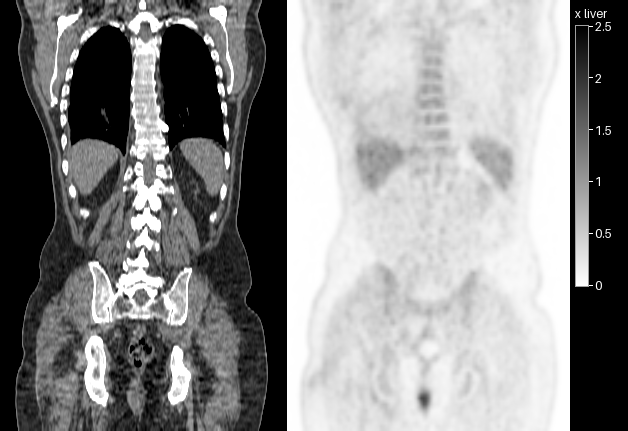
[18F]FDG PET/CT, coronal slice; left: CT; right: PET, darker meaning more uptake.
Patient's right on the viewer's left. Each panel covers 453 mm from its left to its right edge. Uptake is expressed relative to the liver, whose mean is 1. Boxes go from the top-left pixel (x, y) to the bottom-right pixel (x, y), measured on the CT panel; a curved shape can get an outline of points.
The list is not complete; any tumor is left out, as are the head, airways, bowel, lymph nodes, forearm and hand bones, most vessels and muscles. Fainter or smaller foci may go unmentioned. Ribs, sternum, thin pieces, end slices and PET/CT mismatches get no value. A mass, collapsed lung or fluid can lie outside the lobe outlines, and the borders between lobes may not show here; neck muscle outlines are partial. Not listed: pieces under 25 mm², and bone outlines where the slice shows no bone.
The plane lies in the back part of the trunk.
[{"structure": "liver", "location": "(70, 141) to (118, 193)", "uptake": "here 1.0 times the whole liver's mean"}, {"structure": "left lower lobe", "location": "(160, 37) to (225, 146)", "uptake": "mean uptake 0.3 times the liver's"}, {"structure": "right lower lobe", "location": "(69, 72) to (130, 149)", "uptake": "mean uptake 0.4 times the liver's"}, {"structure": "left upper lobe", "location": "(164, 25) to (200, 43)"}, {"structure": "right upper lobe", "location": "(70, 28) to (131, 93)", "uptake": "mean uptake 0.2 times the liver's"}, {"structure": "spleen", "location": "(180, 137) to (223, 193)", "uptake": "mean uptake 0.8 times the liver's"}, {"structure": "left deep back muscles", "location": "(152, 212) to (187, 268) and (147, 0) to (163, 15)", "uptake": "mean uptake 0.3 times the liver's"}, {"structure": "right deep back muscles", "location": "(99, 206) to (132, 274) and (117, 0) to (136, 18)", "uptake": "mean uptake 0.3 times the liver's"}, {"structure": "left gluteus maximus", "location": "(199, 297) to (237, 430)", "uptake": "mean uptake 0.3 times the liver's"}, {"structure": "right gluteus maximus", "location": "(37, 297) to (67, 430)", "uptake": "mean uptake 0.4 times the liver's"}, {"structure": "left gluteus medius", "location": "(189, 275) to (211, 324)", "uptake": "mean uptake 0.3 times the liver's"}, {"structure": "right gluteus medius", "location": "(62, 265) to (91, 324)", "uptake": "mean uptake 0.4 times the liver's"}, {"structure": "left ilium", "location": "(166, 269) to (191, 324)", "uptake": "mean uptake 0.6 times the liver's"}, {"structure": "left hip bone", "location": "(168, 347) to (190, 405)", "uptake": "mean uptake 0.4 times the liver's"}, {"structure": "right hip bone", "location": "(84, 334) to (108, 405)", "uptake": "mean uptake 0.5 times the liver's"}, {"structure": "right ilium", "location": "(89, 262) to (113, 321)", "uptake": "mean uptake 0.7 times the liver's"}, {"structure": "sacrum", "location": "(109, 281) to (171, 324)", "uptake": "mean uptake 0.6 times the liver's"}, {"structure": "left scapula", "location": "outline (210, 6) (225, 6) (226, 9) (225, 30) (227, 37) (228, 55) (232, 69) (231, 90) (227, 90) (227, 87) (229, 86) (231, 80) (229, 62) (227, 61) (227, 37) (221, 22) (218, 21) (217, 18) (214, 18) (213, 15) (210, 15)", "uptake": "mean uptake 0.4 times the liver's"}, {"structure": "right scapula", "location": "outline (59, 12) (64, 12) (65, 16) (77, 16) (77, 18) (72, 24) (67, 24) (58, 37) (56, 74) (51, 87) (56, 102) (52, 105) (50, 87) (55, 68)", "uptake": "mean uptake 0.4 times the liver's"}, {"structure": "vertebrae (parts of 17 levels)", "location": "(139, 0) to (145, 8) and (133, 12) to (156, 24) and (128, 22) to (138, 33) and (150, 22) to (162, 30) and (135, 41) to (157, 52) and (133, 53) to (154, 68) and (132, 69) to (154, 80) and (132, 81) to (155, 96) and (132, 97) to (158, 111) and (133, 112) to (161, 124) and (134, 125) to (163, 140) and (135, 141) to (164, 158) and (134, 162) to (142, 174) and (156, 166) to (163, 177) and (130, 178) to (173, 208) and (123, 187) to (127, 190) and (133, 197) to (138, 208) and (155, 197) to (160, 208) and (136, 209) to (156, 227) and (173, 209) to (176, 211) and (131, 219) to (135, 227) and (157, 219) to (160, 230) and (135, 228) to (151, 249) and (156, 244) to (158, 249) and (127, 250) to (148, 264) and (123, 262) to (127, 271) and (124, 269) to (159, 286)", "uptake": "mean uptake 0.7 times the liver's"}, {"structure": "right ribs", "location": "(111, 22) to (124, 30) and (81, 28) to (94, 43) and (131, 37) to (135, 46) and (70, 50) to (77, 61) and (65, 69) to (72, 80) and (62, 87) to (68, 96) and (60, 100) to (66, 111) and (61, 116) to (65, 127) and (62, 134) to (65, 149) and (131, 147) to (135, 155) and (62, 159) to (66, 174) and (125, 169) to (132, 177) and (70, 184) to (75, 196) and (81, 209) to (87, 218)"}, {"structure": "left ribs", "location": "(166, 19) to (195, 27) and (156, 34) to (160, 46) and (205, 34) to (213, 46) and (211, 50) to (218, 61) and (216, 66) to (221, 77) and (218, 84) to (223, 96) and (221, 103) to (226, 115) and (224, 125) to (228, 140) and (225, 153) to (228, 168) and (164, 169) to (171, 177) and (221, 184) to (226, 199) and (210, 212) to (215, 221)"}]